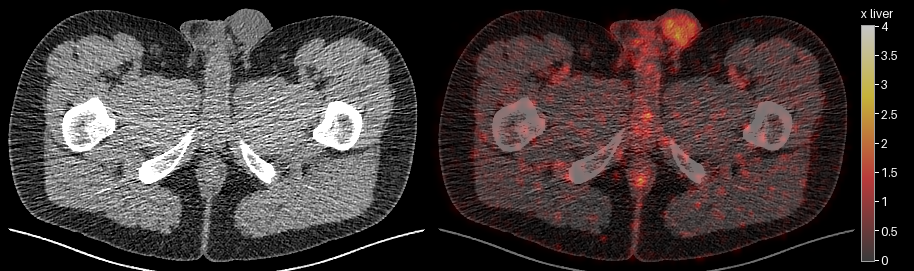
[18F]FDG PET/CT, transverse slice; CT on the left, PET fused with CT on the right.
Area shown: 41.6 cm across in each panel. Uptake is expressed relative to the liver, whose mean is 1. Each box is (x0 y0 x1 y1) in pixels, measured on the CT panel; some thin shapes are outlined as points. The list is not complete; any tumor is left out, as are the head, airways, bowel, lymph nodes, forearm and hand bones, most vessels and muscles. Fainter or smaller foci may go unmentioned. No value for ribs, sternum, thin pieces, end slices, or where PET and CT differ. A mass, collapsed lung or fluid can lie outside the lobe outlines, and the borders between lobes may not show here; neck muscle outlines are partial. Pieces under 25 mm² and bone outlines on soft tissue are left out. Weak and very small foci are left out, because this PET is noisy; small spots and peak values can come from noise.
Pelvic level.
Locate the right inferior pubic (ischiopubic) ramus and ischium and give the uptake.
Outline 190,132 191,140 168,174 151,183 139,178 139,169 145,161 168,152; mean uptake 0.2 times the liver's.
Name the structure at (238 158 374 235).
Left gluteus maximus, mean uptake 0.2 times the liver's.
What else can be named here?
Right gluteus maximus: (47 152 178 229); mean uptake 0.2 times the liver's
Left femur: (313 100 362 150); mean uptake 0.3 times the liver's
Left inferior pubic (ischiopubic) ramus and ischium: (239 141 274 181); mean uptake 0.3 times the liver's
Right femur: (62 97 114 151); mean uptake 0.3 times the liver's
There is also increased uptake at (244 28 250 39) and (238 20 241 27) (highest among them: peak uptake 2.5 times the liver's mean), outside the named organs.